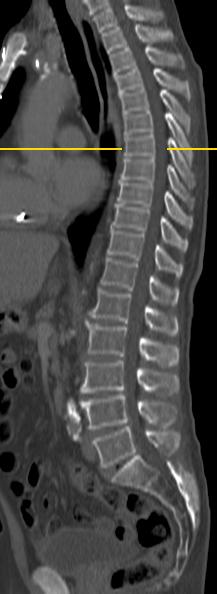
Sagittal CT along the spine; the yellow line, broken over the vertebra, marks the level of the next picture.
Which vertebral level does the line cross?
Level: T7.
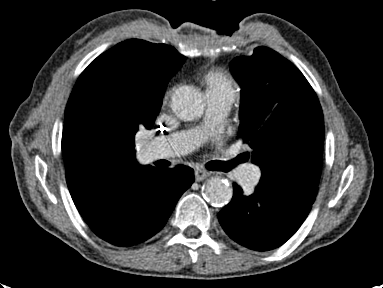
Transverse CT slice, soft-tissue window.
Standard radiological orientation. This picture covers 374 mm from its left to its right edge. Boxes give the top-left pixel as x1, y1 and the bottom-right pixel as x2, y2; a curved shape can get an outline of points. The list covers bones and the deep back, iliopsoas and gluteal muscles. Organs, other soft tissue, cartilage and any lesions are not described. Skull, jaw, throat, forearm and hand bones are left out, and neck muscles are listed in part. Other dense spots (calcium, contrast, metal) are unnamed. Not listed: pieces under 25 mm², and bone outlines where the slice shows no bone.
Labeled structures:
- Part of T6: x1=189 y1=249 x2=196 y2=260
- T7 vertebra: x1=165 y1=194 x2=224 y2=253
- Left 5th rib: x1=292 y1=57 x2=321 y2=94
- Left 6th rib: x1=326 y1=134 x2=333 y2=168
- Left 7th rib: outline 314,211 316,214 310,228 290,253 281,259 261,259 270,257 290,240
- Right 5th rib: x1=74 y1=46 x2=105 y2=76
- Right 6th rib: x1=52 y1=123 x2=60 y2=154
- Right 7th rib: outline 61,188 70,195 74,208 83,223 83,233 90,240 86,239 75,227 74,221 64,205
- Left scapula: outline 349,166 353,170 352,179 335,204 329,206 329,203 338,192 343,173
- Right scapula: outline 36,157 46,165 45,183 49,192 55,198 55,203 50,199 36,175
- Left deep back muscles: x1=198 y1=248 x2=237 y2=268
- Right deep back muscles: x1=145 y1=246 x2=188 y2=265